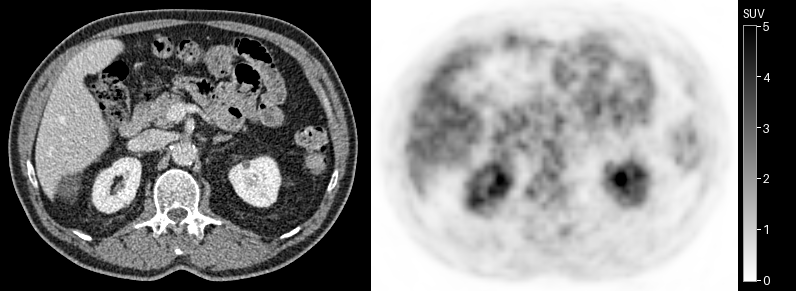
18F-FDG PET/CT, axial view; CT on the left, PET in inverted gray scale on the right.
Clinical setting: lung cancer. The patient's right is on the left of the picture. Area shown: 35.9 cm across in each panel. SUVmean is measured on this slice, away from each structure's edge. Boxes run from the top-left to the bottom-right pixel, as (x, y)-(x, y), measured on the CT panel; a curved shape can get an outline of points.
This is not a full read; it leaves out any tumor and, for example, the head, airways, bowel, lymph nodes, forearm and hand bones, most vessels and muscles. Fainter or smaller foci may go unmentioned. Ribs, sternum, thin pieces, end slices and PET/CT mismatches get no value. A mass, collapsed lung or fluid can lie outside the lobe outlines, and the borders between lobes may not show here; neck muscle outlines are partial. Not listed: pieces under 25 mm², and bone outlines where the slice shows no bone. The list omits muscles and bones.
Abdominal level.
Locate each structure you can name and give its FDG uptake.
[{"structure": "left adrenal gland", "location": "(213, 134)-(230, 143)"}, {"structure": "left kidney", "location": "(228, 156)-(281, 206)", "uptake": "SUVmean about 3.3, above the liver"}, {"structure": "right kidney", "location": "(91, 158)-(141, 212)", "uptake": "SUVmean about 3.5, above the liver"}, {"structure": "liver", "location": "(34, 39)-(123, 198)", "uptake": "SUVmean about 2.5"}, {"structure": "pancreas", "location": "(147, 93)-(181, 127)", "uptake": "SUVmean about 2.0, below the liver"}, {"structure": "aorta", "location": "(171, 142)-(195, 164)", "uptake": "SUVmean about 2.5, similar to the liver"}, {"structure": "inferior vena cava", "location": "(136, 130)-(167, 150)", "uptake": "SUVmean about 2.0, below the liver"}, {"structure": "portal and splenic vein", "location": "(168, 104)-(186, 120)"}]
On PET there is increased uptake at (241, 171)-(257, 189) and (264, 172)-(269, 177), in or next to the left kidney (brightest of these: peak over SUV 5, where the scale ends). On PET there is increased uptake at (102, 198)-(110, 202) and (118, 171)-(136, 194), in or next to the right kidney (highest among them: peak over SUV 5, where the scale ends).